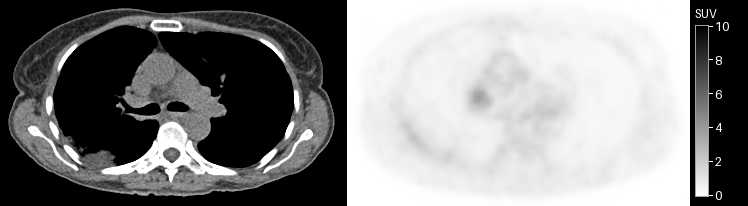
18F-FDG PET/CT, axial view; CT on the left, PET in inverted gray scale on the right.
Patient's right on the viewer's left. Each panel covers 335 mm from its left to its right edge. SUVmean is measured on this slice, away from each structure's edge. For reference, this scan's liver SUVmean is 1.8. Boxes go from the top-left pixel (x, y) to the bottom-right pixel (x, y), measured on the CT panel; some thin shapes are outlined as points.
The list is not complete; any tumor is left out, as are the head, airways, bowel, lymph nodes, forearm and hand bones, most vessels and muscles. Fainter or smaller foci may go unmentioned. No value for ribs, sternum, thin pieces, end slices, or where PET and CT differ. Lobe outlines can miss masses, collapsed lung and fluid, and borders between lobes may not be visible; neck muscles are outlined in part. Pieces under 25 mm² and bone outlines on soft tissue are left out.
Thoracic level.
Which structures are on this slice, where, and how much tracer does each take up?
Outlined structures:
- Left lower lobe: (198, 114) to (289, 167); SUVmean about 0.5, well below the liver
- Right lower lobe: (113, 120) to (157, 164); SUVmean about 0.6, well below the liver
- Left upper lobe: (159, 32) to (292, 119); SUVmean about 0.4, well below the liver
- Right upper lobe: (53, 26) to (155, 156); SUVmean about 0.6, well below the liver
- Aorta: (144, 52) to (175, 84) and (184, 114) to (211, 140); SUVmean about 1.4, below the liver
- Pulmonary artery: (169, 71) to (220, 116); SUVmean about 1.3, below the liver
- Left deep back muscles: (176, 169) to (209, 187); SUVmean about 0.8
- Right deep back muscles: (133, 169) to (166, 185); SUVmean about 0.8
- Left scapula: (265, 129) to (312, 171)
- Right scapula: (29, 126) to (76, 168)
- Sternum: (151, 20) to (181, 31)
- Vertebrae (parts of two levels): (159, 123) to (186, 139) and outline (158, 134) (169, 140) (183, 141) (183, 150) (203, 171) (196, 173) (186, 164) (174, 167) (158, 164) (148, 171) (138, 171) (158, 153) and (166, 169) to (177, 181)
- Right ribs: (58, 46) to (75, 70) and (47, 97) to (51, 114) and (50, 123) to (57, 137) and outline (154, 142) (157, 146) (156, 151) (136, 169) (128, 173) (106, 173) (104, 171) (139, 159) and (65, 146) to (81, 164)
- Left ribs: (261, 40) to (283, 60) and (293, 91) to (298, 111) and (286, 123) to (292, 137) and outline (190, 143) (205, 160) (234, 173) (215, 174) (206, 171) (188, 153) (186, 148) and (256, 151) to (275, 168)
There is a focus of increased uptake in the chest, right of the midline, next to the right upper lobe (peak SUV 3.8 in this picture), at (124, 89) to (140, 105).